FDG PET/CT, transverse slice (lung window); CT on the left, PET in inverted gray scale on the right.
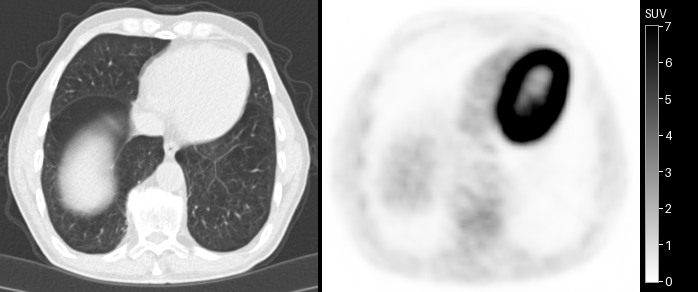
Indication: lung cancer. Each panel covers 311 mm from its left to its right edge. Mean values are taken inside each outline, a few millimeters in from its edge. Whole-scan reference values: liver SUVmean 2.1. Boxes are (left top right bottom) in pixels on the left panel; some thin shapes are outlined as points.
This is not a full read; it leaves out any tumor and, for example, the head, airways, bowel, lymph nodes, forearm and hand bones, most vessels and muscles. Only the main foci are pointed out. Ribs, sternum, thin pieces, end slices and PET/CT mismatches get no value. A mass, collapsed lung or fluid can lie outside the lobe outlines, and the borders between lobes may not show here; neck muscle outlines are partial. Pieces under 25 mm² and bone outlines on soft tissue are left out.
Level of the lung bases and upper abdomen.
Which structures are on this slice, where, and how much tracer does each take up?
Anatomy and uptake:
- Liver: (69 144 103 207)
- Left lower lobe: (175 101 276 251); SUVmean about 0.3, well below the liver
- Right lower lobe: (41 95 163 254); SUVmean about 0.4, well below the liver
- Right middle lobe: (50 33 169 114); SUVmean about 0.1, well below the liver
- Left upper lobe: (247 53 273 107)
- Myocardium: outline 224,50 237,51 245,58 250,72 248,94 239,115 228,129 216,137 197,140 181,131 178,108 204,62; over SUV 7, where the scale ends
- Right atrium: (146 93 165 111)
- Left ventricle: (194 58 242 124); SUVmean about 6.0, well above the liver
- Right ventricle: (152 44 223 107); SUVmean about 3.6, above the liver
- Aorta: (155 161 183 189); SUVmean about 1.1, below the liver
- Inferior vena cava: (135 113 163 134); SUVmean about 1.7, below the liver
- Left deep back muscles: (163 253 214 272); SUVmean about 0.9
- Right deep back muscles: (112 253 153 272); SUVmean about 1.1
- Sternum: (156 31 175 38)
- Vertebrae (parts of two levels): (129 190 188 257) and (154 267 160 272); SUVmean about 2.2
- Right ribs: (50 62 63 89) and (38 113 48 134) and (35 150 42 169) and (37 188 43 214) and (52 236 74 257) and (103 246 126 260)
- Left ribs: (261 62 274 92) and (275 118 283 138) and (278 152 285 169) and (275 182 280 204) and (251 224 271 251) and (195 248 219 258)